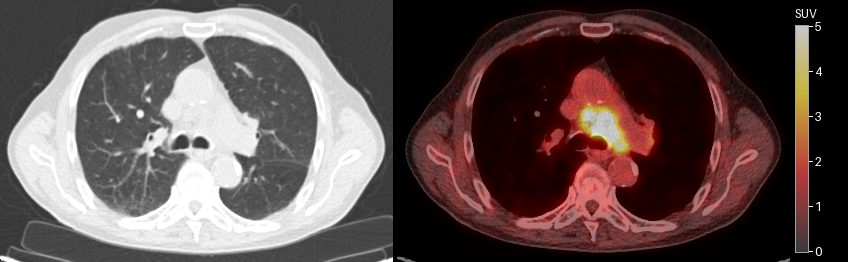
[18F]FDG PET/CT, axial view (lung window); left: CT; right: fused PET/CT.
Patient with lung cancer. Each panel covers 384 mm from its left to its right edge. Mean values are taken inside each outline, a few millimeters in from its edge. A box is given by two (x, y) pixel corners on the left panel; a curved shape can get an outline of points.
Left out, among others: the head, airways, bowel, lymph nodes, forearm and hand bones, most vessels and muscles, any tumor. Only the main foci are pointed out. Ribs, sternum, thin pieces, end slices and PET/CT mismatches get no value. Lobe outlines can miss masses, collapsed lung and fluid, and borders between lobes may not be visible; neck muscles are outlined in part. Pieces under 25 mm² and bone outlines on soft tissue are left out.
Chest.
| Structure | Location | Uptake |
|---|---|---|
| lower lobe of the left lung | (219, 153)-(307, 219) | mean SUV 0.4 |
| lower lobe of the right lung | outline (185, 156) (175, 181) (170, 186) (170, 195) (156, 209) (151, 210) (157, 193) | - |
| upper lobe of the left lung | (203, 36)-(316, 168) | mean SUV 0.3 |
| upper lobe of the right lung | (76, 37)-(202, 216) | mean SUV 0.4 |
| aorta | (176, 68)-(213, 104) and (211, 156)-(239, 185) | mean SUV 1.6 |
| pulmonary artery | (217, 108)-(248, 150) | mean SUV 1.6 |
| left paraspinal muscles | (200, 223)-(233, 242) | mean SUV 0.8 |
| right paraspinal muscles | (157, 222)-(190, 239) | mean SUV 0.7 |
| left scapula | outline (354, 149) (360, 152) (359, 156) (337, 169) (328, 196) (311, 213) (306, 214) (306, 210) (319, 202) (327, 193) (331, 175) (339, 159) | - |
| right scapula | outline (32, 145) (53, 159) (61, 188) (81, 203) (85, 211) (77, 208) (62, 194) (51, 168) (37, 162) (31, 156) | mean SUV 1.2 |
| sternum | (183, 23)-(216, 36) | - |
| vertebrae (parts of two levels) | outline (189, 179) (196, 185) (201, 182) (208, 190) (210, 207) (230, 223) (230, 230) (223, 229) (207, 215) (197, 216) (203, 205) (198, 198) (187, 202) (192, 215) (185, 213) (170, 224) (159, 227) (160, 220) (179, 205) (182, 190) (185, 188) (191, 194) (203, 193) (196, 185) (195, 189) (189, 189) (193, 184) (188, 182) and (188, 220)-(201, 236) | - |
| right ribs | (69, 73)-(84, 107) and (68, 134)-(76, 162) and (77, 180)-(95, 209) and outline (173, 188) (177, 192) (177, 202) (152, 227) (119, 224) (123, 219) (141, 217) (160, 208) (169, 200) | - |
| left ribs | (311, 82)-(324, 122) and (313, 142)-(322, 170) and (294, 185)-(312, 212) and outline (215, 189) (221, 203) (235, 215) (246, 220) (278, 222) (280, 226) (264, 231) (237, 231) (212, 204) | - |
A focus of increased uptake lies in the chest, near the midline, next to the pulmonary artery and the aorta, at (183, 107)-(229, 151); peak above the display maximum of SUV 5.